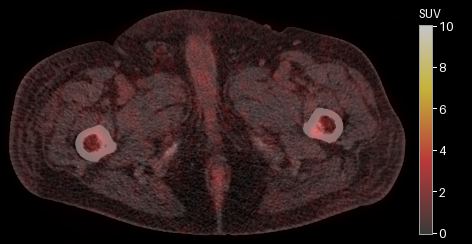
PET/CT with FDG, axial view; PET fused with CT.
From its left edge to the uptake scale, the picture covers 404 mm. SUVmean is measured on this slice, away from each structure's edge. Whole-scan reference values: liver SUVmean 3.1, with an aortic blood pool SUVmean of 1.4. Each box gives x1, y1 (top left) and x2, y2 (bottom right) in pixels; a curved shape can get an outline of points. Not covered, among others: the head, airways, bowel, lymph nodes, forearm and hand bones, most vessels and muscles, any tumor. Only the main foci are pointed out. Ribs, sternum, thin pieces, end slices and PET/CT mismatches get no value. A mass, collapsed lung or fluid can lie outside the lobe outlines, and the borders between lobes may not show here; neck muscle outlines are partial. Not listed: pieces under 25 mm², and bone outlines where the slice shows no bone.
Upper thighs.
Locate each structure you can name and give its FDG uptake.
Anatomy and uptake:
Left gluteus maximus: x1=265 y1=157 x2=352 y2=211; SUVmean 0.6
Right gluteus maximus: x1=90 y1=172 x2=180 y2=214; SUVmean 0.6
Right ischium: x1=165 y1=145 x2=175 y2=154
Left femur: x1=303 y1=108 x2=342 y2=142; SUVmean 1.6
Right femur: x1=76 y1=125 x2=116 y2=161; SUVmean 1.5